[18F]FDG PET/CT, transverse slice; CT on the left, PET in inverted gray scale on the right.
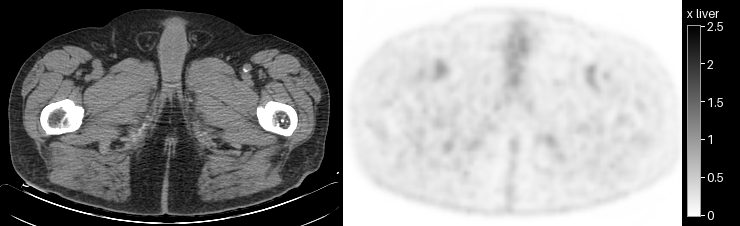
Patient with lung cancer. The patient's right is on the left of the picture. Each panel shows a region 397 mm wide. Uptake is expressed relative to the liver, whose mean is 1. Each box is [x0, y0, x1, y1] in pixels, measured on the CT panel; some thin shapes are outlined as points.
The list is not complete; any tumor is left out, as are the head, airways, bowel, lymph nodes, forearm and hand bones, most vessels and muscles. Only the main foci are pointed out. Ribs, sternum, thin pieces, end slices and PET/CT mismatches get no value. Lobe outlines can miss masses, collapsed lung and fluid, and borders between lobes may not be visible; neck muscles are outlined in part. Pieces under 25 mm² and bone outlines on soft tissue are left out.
Upper thighs.
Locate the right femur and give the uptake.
At [40, 99, 82, 134]; mean uptake 0.3 times the liver's.
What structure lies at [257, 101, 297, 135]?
Left femur, mean uptake 0.3 times the liver's.
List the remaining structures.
Right gluteus maximus: [46, 145, 127, 198]; mean uptake 0.3 times the liver's
Left gluteus maximus: [201, 148, 280, 198]; mean uptake 0.3 times the liver's